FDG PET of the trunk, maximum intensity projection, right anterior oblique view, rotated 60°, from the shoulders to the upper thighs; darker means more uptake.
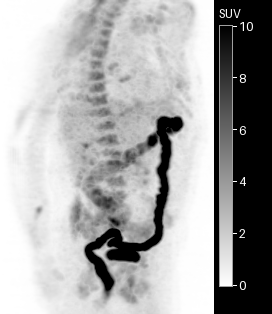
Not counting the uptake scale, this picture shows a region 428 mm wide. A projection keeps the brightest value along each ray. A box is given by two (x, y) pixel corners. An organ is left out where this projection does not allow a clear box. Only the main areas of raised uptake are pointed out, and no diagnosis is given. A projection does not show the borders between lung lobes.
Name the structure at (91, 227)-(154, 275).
Urinary bladder, peak over SUV 10, where the scale ends.
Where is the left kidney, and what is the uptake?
At (117, 145)-(155, 194); peak SUV 4.9 in this picture.
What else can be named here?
Right kidney: (71, 131)-(104, 192); peak SUV 6.3 in this picture
Focal uptake over the right deep back muscles, at (88, 0)-(105, 16): peak SUV 5.6 in this picture. Increased uptake in the right arm or shoulder covers (65, 11)-(97, 56) (peak SUV 4.9 in this picture). There is a focus of increased uptake in the lower chest or upper abdomen, left of the midline (peak SUV 4.9 in this picture), at (119, 107)-(133, 117). A focus of increased uptake lies in the chest, near the midline, at (102, 1)-(126, 20); peak SUV 4.8 in this picture. A focus of increased uptake lies in the chest, left of the midline, at (117, 74)-(131, 83); peak SUV 4.8 in this picture. Focal uptake in the left thigh, at (120, 286)-(136, 302): peak SUV 4.6 in this picture.
Further increased uptake at (126, 275)-(134, 291) (peak SUV 5.6 in this picture) lies outside the named organs, though on this projection it may overlap them. There is also increased uptake at (92, 115)-(184, 246) and (83, 240)-(116, 299) on this projection (brightest of these: peak over SUV 10, where the scale ends).